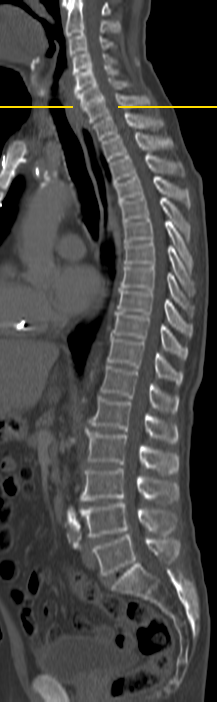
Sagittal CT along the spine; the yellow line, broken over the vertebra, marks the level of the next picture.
The line crosses the C7 vertebral body.
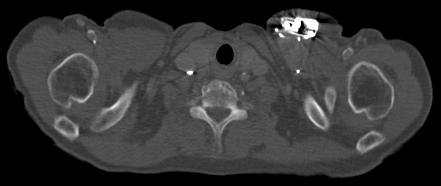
Axial CT, bone window.
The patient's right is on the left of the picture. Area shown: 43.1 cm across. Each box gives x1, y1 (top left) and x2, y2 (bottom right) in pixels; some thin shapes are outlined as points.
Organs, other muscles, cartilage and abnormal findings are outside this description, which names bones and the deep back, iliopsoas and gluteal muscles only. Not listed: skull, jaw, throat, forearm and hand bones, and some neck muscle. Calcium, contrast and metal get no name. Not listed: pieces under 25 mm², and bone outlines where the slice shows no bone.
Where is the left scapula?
At x1=356 y1=129 x2=384 y2=152 and x1=325 y1=88 x2=335 y2=116.
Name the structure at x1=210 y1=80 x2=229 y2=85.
Part of C6.
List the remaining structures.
Right clavicle: x1=90 y1=86 x2=134 y2=130
Left humerus: x1=347 y1=61 x2=393 y2=120
Right humerus: x1=48 y1=52 x2=97 y2=108
Left deep back muscles (part): x1=224 y1=123 x2=253 y2=152
Left clavicle: x1=305 y1=96 x2=332 y2=130
C7 vertebra: outline 208,84 229,84 235,90 238,98 235,103 239,109 242,103 253,106 246,110 244,119 230,120 224,126 219,146 210,124 193,117 191,106 185,105 201,95 202,86
Right scapula: x1=53 y1=112 x2=78 y2=139
Right deep back muscles (part): x1=177 y1=121 x2=207 y2=149